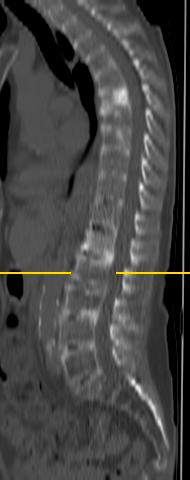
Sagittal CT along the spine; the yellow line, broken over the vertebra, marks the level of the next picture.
The slice is at L2.
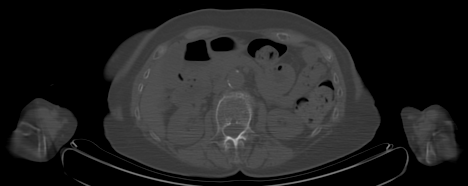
Transverse CT slice, bone window.
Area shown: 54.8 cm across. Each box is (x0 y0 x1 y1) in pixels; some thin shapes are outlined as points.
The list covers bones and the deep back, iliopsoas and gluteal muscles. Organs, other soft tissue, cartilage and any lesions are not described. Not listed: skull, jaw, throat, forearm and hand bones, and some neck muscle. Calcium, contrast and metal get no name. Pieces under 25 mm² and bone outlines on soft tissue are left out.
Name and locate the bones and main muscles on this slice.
| Structure | Location |
|---|---|
| L2 | (212 95 255 148) |
| left rib 8 | (334 74 338 82) |
| left rib 9 | (337 89 342 96) |
| left rib 10 | (333 109 337 119) |
| left rib 11 | (311 129 319 135) |
| right rib 7 | (154 49 161 58) |
| right rib 8 | (143 70 149 78) |
| right rib 9 | (138 84 142 91) |
| right rib 10 | (135 108 139 119) |
| right rib 11 | (150 131 159 140) |
| left paraspinal muscles | (241 140 288 166) |
| right paraspinal muscles | (180 147 233 167) |
| left psoas muscle | (256 105 264 130) |
| right psoas muscle | (205 116 211 135) |